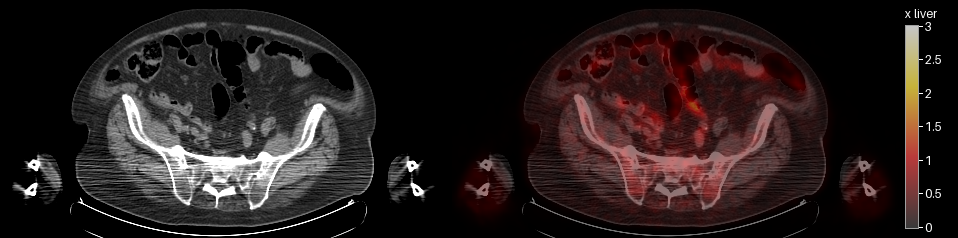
FDG PET/CT, axial view; left: CT; right: fused PET/CT.
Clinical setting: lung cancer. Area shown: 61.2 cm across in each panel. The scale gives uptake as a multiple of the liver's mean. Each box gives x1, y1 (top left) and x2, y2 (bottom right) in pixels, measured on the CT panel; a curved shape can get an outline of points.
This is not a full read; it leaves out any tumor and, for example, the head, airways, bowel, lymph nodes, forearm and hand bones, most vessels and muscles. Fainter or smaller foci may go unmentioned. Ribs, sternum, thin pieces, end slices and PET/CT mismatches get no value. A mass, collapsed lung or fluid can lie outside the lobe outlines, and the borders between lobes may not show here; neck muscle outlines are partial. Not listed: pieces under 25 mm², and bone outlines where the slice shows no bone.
Pelvic level.
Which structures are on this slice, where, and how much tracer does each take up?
| Structure | Location | Uptake |
|---|---|---|
| left iliac artery | x1=249 y1=123 x2=255 y2=129 | - |
| right iliac artery | x1=183 y1=126 x2=188 y2=130 | - |
| left iliac vein | x1=243 y1=134 x2=252 y2=146 | - |
| right iliac vein | x1=190 y1=128 x2=198 y2=135 | - |
| left paraspinal muscles | x1=221 y1=197 x2=244 y2=211 | about 0.4 x liver |
| right paraspinal muscles | x1=194 y1=192 x2=212 y2=208 | about 0.3 x liver |
| left gluteus maximus | x1=269 y1=181 x2=312 y2=207 | about 0.2 x liver |
| right gluteus maximus | x1=129 y1=176 x2=172 y2=206 | about 0.2 x liver |
| left gluteus medius | outline 326,125 331,125 336,132 336,153 332,162 324,169 305,175 286,187 274,188 274,180 284,166 304,156 319,144 | about 0.2 x liver |
| right gluteus medius | outline 111,119 118,126 125,140 136,151 157,161 166,169 168,173 166,182 159,182 138,170 125,169 118,163 110,151 106,132 107,123 | about 0.3 x liver |
| right gluteus minimus | outline 119,107 122,108 125,119 135,137 145,149 133,144 117,124 116,111 | about 0.2 x liver |
| left iliacus muscle | outline 307,108 310,109 310,115 300,142 284,152 276,154 269,152 266,146 275,134 277,132 289,134 | about 0.3 x liver |
| left psoas muscle | x1=260 y1=118 x2=276 y2=134 | about 0.2 x liver |
| right iliopsoas muscle | x1=139 y1=107 x2=184 y2=146 | about 0.3 x liver |
| left iliac bone | outline 317,104 322,105 324,109 316,123 310,143 278,167 268,187 267,197 259,206 250,208 248,192 264,166 263,153 276,157 294,149 300,143 313,107 | about 0.5 x liver |
| right iliac bone | outline 123,95 129,96 134,103 142,130 148,138 166,148 180,147 179,154 191,187 191,198 188,204 182,202 174,193 173,182 164,158 155,149 140,141 133,133 122,99 | about 0.6 x liver |
| sacrum | x1=180 y1=150 x2=263 y2=189 and outline 205,184 209,184 218,193 233,187 234,193 219,196 216,204 216,197 212,193 203,189 | about 0.6 x liver |